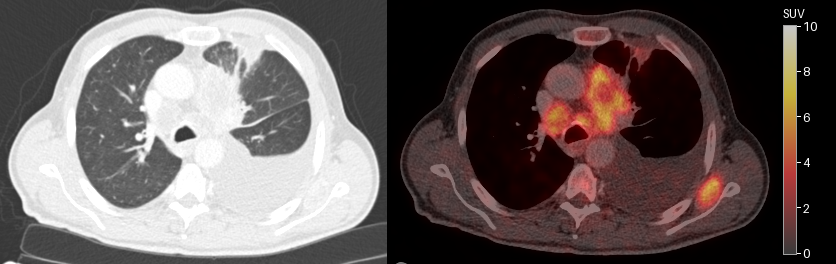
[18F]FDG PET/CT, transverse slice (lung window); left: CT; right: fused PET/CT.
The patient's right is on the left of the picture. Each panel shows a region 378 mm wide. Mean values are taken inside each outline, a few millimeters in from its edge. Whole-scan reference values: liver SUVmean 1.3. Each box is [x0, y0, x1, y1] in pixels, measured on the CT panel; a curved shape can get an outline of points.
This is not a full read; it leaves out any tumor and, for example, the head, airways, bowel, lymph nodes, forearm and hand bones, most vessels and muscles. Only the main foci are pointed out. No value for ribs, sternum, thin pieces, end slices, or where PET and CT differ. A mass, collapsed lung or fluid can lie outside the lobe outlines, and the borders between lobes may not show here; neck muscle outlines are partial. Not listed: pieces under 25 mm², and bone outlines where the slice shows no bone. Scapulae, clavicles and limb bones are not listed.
Thoracic level.
Lower lobe of the right lung: outline 176,173 163,192 141,206 125,209 114,206 105,198 108,194 143,190 166,182. Upper lobe of the left lung, [204, 42, 310, 157], mean SUV 0.5, well below the liver. Upper lobe of the right lung [76, 36, 183, 196]: mean SUV 0.4, well below the liver. Aorta, [154, 63, 193, 98] and [194, 137, 224, 167], mean SUV 1.1, below the liver. Pulmonary artery: [202, 100, 207, 109]. Left paraspinal muscles, [191, 214, 224, 238], mean SUV 0.9. Right paraspinal muscles [148, 211, 183, 233]: mean SUV 0.6. Sternum: [182, 27, 218, 45]. Vertebra [174, 165, 204, 200] and outline 171,204 181,205 188,210 192,207 204,205 207,210 195,214 185,226 182,216 169,207: mean SUV 2.0. The right ribs are at [85, 46, 109, 69] and [68, 111, 75, 144] and outline 82,180 92,186 92,189 104,200 108,210 115,211 118,215 105,212 97,207 82,187 and [165, 185, 173, 196]. Left ribs at [274, 45, 300, 70] and [313, 123, 323, 173] and [208, 188, 212, 196] and outline 293,200 298,200 298,201 297,206 295,207 295,209 292,212 288,213 280,221 270,222 269,224 265,224 264,222 262,224 264,222 267,222 271,218 271,214 274,211 283,207 287,203 292,202.
Increased uptake in the chest, near the midline, next to the upper lobe of the left lung and the aorta covers [151, 64, 240, 139] (SUV up to 6.3 here). There is a focus of increased uptake in the chest, left of the midline (SUV up to 6.3 here), at [306, 174, 331, 207].